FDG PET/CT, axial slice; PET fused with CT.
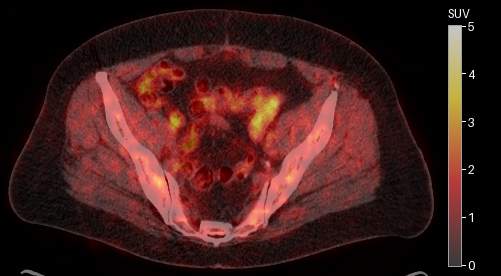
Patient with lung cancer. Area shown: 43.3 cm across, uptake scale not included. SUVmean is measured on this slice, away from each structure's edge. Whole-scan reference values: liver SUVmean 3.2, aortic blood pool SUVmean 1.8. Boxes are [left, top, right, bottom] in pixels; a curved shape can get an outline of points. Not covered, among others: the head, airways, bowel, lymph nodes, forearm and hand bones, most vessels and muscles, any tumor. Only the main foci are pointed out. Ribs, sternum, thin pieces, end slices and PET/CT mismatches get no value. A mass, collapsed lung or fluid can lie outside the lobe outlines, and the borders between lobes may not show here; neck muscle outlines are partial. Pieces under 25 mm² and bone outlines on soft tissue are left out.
Pelvis.
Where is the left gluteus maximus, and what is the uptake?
Outline 371,173 377,177 378,184 370,198 307,219 278,235 264,235 268,226 313,194; mean SUV 0.7.
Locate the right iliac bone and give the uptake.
Outline 97,73 106,73 127,127 149,149 163,171 170,202 166,218 145,193 127,148 111,132; mean SUV 1.6.
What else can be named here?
Right iliac vein: [165, 134, 175, 147]
Left gluteus medius: [307, 99, 375, 187]; mean SUV 1.1
Right gluteus maximus: outline 70,165 84,169 132,197 155,214 169,228 169,233 147,232 123,216 77,198 65,184 65,169; mean SUV 0.7
Left iliac vein: [264, 140, 277, 155]
Left iliac bone: outline 333,91 337,96 326,144 307,163 292,192 265,218 271,180 281,172 285,157 310,133; mean SUV 1.7
Right gluteus minimus: outline 90,85 95,85 100,93 104,119 110,132 126,149 127,161 108,147 97,132 88,107; mean SUV 1.2
Left gluteus minimus: outline 341,96 354,99 343,141 332,155 316,161 316,154 327,144 333,132 335,105; mean SUV 1.2
Left iliopsoas muscle: [274, 83, 330, 150]; mean SUV 1.3
Right gluteus medius: outline 76,93 86,96 96,139 135,174 136,187 127,187 103,173 84,167 77,159 68,133 68,111; mean SUV 1.1
Right iliac artery: [168, 125, 173, 133]
Left iliac artery: [267, 133, 273, 141]
Sacrum: outline 167,174 177,183 181,212 194,231 199,230 202,222 229,223 233,228 241,225 258,204 266,185 263,222 247,235 233,236 217,245 200,236 185,235 171,224 168,216 171,193; mean SUV 1.4
Right iliopsoas muscle: [114, 85, 169, 150]; mean SUV 1.3